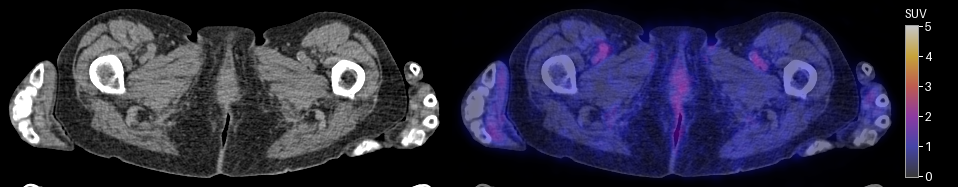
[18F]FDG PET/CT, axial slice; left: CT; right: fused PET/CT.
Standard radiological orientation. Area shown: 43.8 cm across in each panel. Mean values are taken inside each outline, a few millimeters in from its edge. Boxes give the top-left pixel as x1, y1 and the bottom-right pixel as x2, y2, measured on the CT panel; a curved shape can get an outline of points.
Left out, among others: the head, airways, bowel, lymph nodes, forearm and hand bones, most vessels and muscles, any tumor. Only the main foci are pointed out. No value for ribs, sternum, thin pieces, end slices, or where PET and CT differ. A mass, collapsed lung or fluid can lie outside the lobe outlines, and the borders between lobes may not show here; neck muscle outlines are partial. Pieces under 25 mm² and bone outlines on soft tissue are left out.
Upper thighs.
Outlined structures:
- Left gluteus maximus: x1=271 y1=106 x2=361 y2=157; SUVmean about 0.9
- Right gluteus maximus: x1=90 y1=101 x2=172 y2=151; SUVmean about 0.7
- Left femur: x1=331 y1=59 x2=364 y2=97; SUVmean about 0.8
- Right femur: x1=89 y1=54 x2=124 y2=93; SUVmean about 0.8